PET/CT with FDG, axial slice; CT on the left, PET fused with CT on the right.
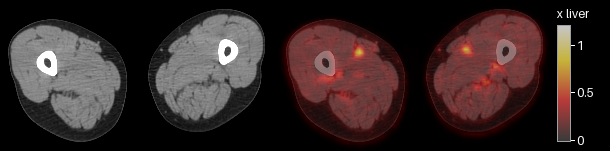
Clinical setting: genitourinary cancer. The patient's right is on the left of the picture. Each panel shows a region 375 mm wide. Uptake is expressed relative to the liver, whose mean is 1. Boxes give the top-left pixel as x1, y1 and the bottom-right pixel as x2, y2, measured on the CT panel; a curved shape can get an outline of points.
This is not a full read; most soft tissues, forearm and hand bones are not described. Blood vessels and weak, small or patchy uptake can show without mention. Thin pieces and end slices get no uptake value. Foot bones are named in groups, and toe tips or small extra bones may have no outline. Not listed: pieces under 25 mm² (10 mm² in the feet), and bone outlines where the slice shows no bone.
The slice passes through the thighs.
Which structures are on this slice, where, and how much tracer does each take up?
| Structure | Location | Uptake |
|---|---|---|
| left femur | x1=218 y1=39 x2=237 y2=64 | mean uptake 0.1 times the liver's |
| right femur | x1=36 y1=50 x2=56 y2=75 | mean uptake 0.1 times the liver's |